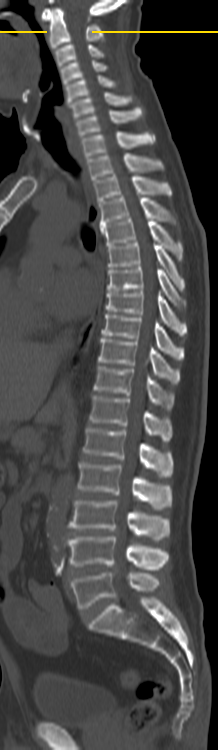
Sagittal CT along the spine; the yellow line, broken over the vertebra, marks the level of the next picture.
Level: C2.
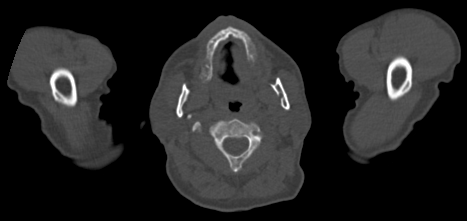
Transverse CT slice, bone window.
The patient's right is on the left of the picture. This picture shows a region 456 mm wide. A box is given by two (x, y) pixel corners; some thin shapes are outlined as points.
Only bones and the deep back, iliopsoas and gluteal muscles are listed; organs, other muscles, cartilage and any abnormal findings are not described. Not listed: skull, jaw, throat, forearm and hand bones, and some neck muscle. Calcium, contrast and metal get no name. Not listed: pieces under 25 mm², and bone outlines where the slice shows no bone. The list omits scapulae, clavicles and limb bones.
Part of C1 at (193, 122)-(201, 130). C2: (213, 119)-(261, 170).